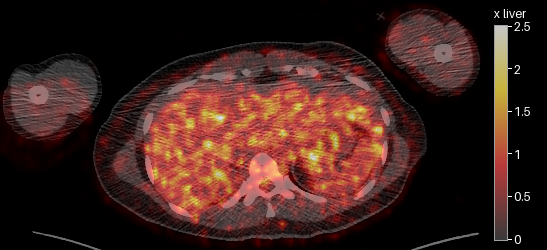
PET/CT with FDG, axial view; PET fused with CT.
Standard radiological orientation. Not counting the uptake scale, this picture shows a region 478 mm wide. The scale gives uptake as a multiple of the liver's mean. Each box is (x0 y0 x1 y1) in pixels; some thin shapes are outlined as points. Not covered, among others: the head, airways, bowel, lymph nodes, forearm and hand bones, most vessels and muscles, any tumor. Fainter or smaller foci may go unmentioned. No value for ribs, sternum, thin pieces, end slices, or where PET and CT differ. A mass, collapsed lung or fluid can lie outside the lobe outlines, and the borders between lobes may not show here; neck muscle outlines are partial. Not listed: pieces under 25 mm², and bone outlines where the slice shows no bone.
The slice passes through the abdomen.
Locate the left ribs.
At (348 77 368 90) and (381 108 388 124) and (381 142 387 164) and (284 177 323 201) and (354 180 373 199).
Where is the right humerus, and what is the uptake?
At (29 86 48 104); about 0.3 x liver.
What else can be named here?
Spleen: (308 139 372 195); about 0.9 x liver
Right kidney: (210 173 229 189)
Left humerus: (434 44 452 62); about 0.2 x liver
Right ribs: (169 82 193 93) and (143 114 151 133) and (146 159 153 182) and (224 182 247 207) and (171 203 193 216)
Aorta: (273 144 292 161); about 0.8 x liver
Left paraspinal muscles: (274 197 322 219); about 0.3 x liver
Right paraspinal muscles: (215 200 265 225); about 0.2 x liver
IVC: (239 144 249 152)
Liver: (149 78 372 207); mean uptake on this slice 1.0 times the whole liver's mean
Stomach with its contents: (298 121 354 167); about 1.1 x liver away from the focus; within 1 cm of its outline or inside it: peak above the display maximum of 2.5 x liver
Vertebrae (parts of two levels): (244 152 293 205) and (268 203 274 216); about 0.9 x liver
Increased uptake in or close to the right kidney lies at (215 172 221 176); up to 2.4 x liver.
A focus of increased uptake lies over the stomach with its contents, at (310 153 316 160); peak above the display maximum of 2.5 x liver.